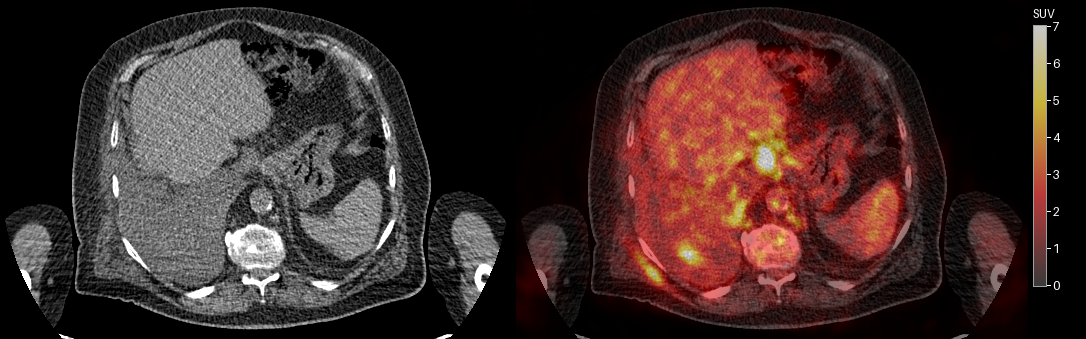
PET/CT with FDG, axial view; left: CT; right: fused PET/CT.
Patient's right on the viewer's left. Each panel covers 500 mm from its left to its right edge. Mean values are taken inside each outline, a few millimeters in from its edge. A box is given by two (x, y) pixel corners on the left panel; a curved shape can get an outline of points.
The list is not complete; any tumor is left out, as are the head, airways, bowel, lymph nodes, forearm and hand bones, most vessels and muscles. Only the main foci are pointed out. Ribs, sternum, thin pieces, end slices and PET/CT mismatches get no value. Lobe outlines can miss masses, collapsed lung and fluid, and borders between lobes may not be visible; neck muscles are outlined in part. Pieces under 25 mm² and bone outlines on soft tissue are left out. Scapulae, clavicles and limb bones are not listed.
Abdominal level.
Liver (131, 39)-(274, 187): SUVmean 2.7 outside the foci. Left upper lobe at (371, 137)-(379, 146). Spleen (300, 179)-(380, 260): SUVmean 2.5. The stomach is at (263, 125)-(340, 207), SUVmean 1.9; within 1 cm of its outline or inside it: peak above SUV 7, the top of the scale. Aorta, (249, 188)-(273, 215), SUVmean 3.1. Inferior vena cava: (217, 151)-(230, 161). The left deep back muscles are at (269, 277)-(319, 306), SUVmean 0.8. Right deep back muscles (201, 284)-(256, 310): SUVmean 0.9. Vertebrae (parts of two levels), (232, 224)-(283, 254) and (247, 265)-(258, 268) and (242, 275)-(278, 294), SUVmean 3.0 outside the focus. The right ribs are at (112, 122)-(117, 146) and (114, 176)-(117, 196) and (124, 239)-(150, 270) and (188, 287)-(213, 296). The left ribs are at (381, 117)-(390, 139) and (389, 168)-(394, 187) and (377, 222)-(393, 249) and (312, 282)-(336, 289).
Focal uptake in the lower chest or upper abdomen, right of the midline, at (162, 243)-(185, 263): peak above SUV 7, the top of the scale. There is a focus of increased uptake in the lower chest or upper abdomen, right of the midline (peak SUV 6.7 in this picture), at (122, 257)-(144, 283). There is a focus of increased uptake in the lower chest or upper abdomen, right of the midline (peak SUV 6.0 in this picture), at (210, 200)-(230, 225). There is a focus of increased uptake in the lower chest or upper abdomen, right of the midline (peak SUV 5.6 in this picture), at (213, 186)-(220, 198). Focal uptake in the spine, at (261, 235)-(267, 244): peak SUV 5.4 in this picture. There is a focus of increased uptake in the liver (peak SUV 5.0 in this picture), at (233, 131)-(242, 138).
There is also increased uptake at (236, 130)-(269, 179) (peak above SUV 7, the top of the scale).